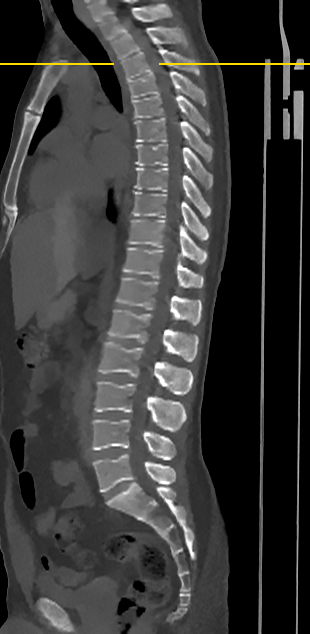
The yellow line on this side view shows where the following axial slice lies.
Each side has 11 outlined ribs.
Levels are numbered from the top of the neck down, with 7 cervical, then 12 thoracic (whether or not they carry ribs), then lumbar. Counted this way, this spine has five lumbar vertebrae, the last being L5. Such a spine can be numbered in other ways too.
Level: T3.
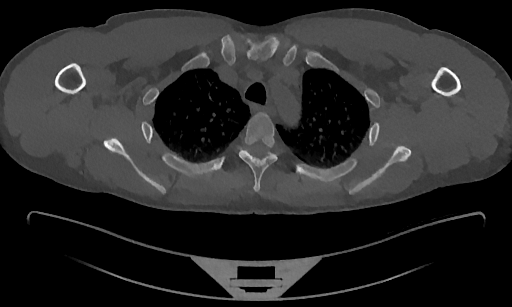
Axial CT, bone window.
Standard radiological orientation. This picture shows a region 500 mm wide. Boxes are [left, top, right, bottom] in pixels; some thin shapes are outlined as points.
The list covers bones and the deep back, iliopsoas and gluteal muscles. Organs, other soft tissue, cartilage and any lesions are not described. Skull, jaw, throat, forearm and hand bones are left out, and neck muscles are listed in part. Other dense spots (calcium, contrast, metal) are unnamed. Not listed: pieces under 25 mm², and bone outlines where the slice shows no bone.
T3 vertebra at [242, 114, 274, 147] and outline 238,154 255,160 277,157 261,174 258,191 253,190 256,182 252,169 239,158. Part of T4 at [239, 151, 248, 155]. Left 1st rib at [304, 49, 337, 71]. Left 2nd rib: [365, 88, 379, 105]. Left 3rd rib: [371, 121, 379, 144]. The left 4th rib is at [293, 158, 357, 180]. Right 1st rib: [181, 51, 210, 70]. Right 2nd rib at [143, 88, 157, 103]. The right 3rd rib is at [141, 121, 151, 142]. The right 4th rib is at [161, 152, 231, 175]. Sternum: [244, 35, 279, 59]. Left clavicle at [284, 43, 297, 64]. The right clavicle is at [221, 36, 235, 62]. Left humerus at [431, 67, 461, 96]. The right humerus is at [53, 63, 85, 93]. Left scapula at outline 401,145 410,149 410,156 406,161 391,165 380,178 361,190 350,193 351,188 383,168. Right scapula at outline 112,137 119,140 132,162 147,177 165,188 163,193 144,181 125,158 109,152 104,147 104,140. Left deep back muscles: [263, 166, 296, 193]. Right deep back muscles: [220, 165, 251, 191].